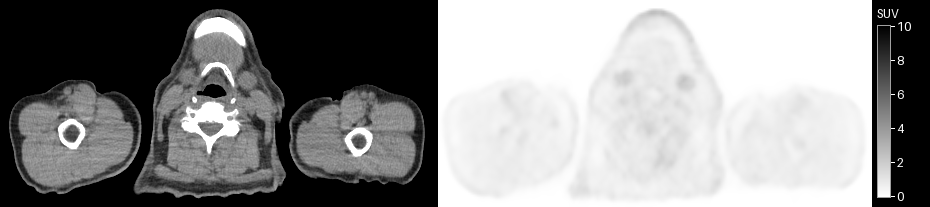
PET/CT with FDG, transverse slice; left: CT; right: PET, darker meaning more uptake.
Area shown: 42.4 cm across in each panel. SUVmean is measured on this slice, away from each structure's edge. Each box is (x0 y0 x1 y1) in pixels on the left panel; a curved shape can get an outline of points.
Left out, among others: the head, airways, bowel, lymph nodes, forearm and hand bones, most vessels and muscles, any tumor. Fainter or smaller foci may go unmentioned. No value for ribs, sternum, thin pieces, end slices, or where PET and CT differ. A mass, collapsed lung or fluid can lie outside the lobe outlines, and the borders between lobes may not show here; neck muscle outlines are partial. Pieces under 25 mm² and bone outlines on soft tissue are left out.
Level of the middle cervical spine.
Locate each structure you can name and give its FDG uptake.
[{"structure": "left humerus", "location": "(346 127 371 155)", "uptake": "SUVmean about 0.8"}, {"structure": "right humerus", "location": "(58 119 84 148)", "uptake": "SUVmean about 0.8"}, {"structure": "cervical vertebra", "location": "(183 103 237 152)", "uptake": "SUVmean about 1.1"}]